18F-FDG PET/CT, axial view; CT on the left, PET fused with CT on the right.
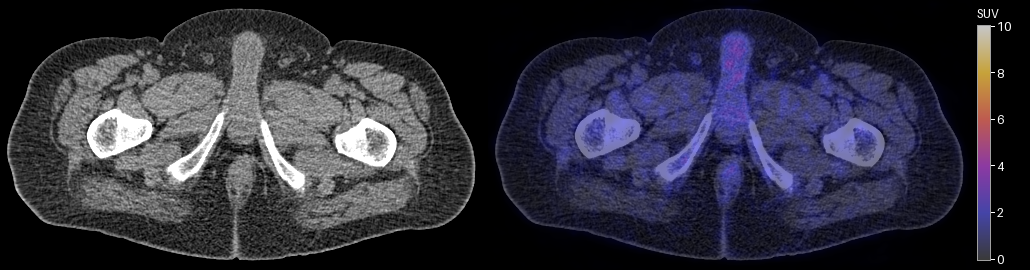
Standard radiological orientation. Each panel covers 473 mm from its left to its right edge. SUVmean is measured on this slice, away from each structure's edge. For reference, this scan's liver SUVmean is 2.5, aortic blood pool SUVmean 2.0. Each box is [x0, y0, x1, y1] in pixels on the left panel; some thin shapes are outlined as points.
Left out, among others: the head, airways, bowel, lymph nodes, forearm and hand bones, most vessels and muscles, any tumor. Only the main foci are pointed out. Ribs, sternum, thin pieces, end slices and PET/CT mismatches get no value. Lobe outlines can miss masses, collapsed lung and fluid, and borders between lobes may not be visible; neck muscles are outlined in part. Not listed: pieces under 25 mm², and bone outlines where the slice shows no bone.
Pelvic level.
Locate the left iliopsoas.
At [352, 104, 362, 114].
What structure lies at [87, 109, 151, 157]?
Right femur, SUVmean 1.5.
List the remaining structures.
Right iliopsoas: [119, 92, 138, 111]; SUVmean 1.6
Right inferior pubic (ischiopubic) ramus and ischium: outline 221,112 222,125 202,165 192,176 176,180 167,167 203,142; SUVmean 1.8
Left gluteus maximus: [296, 180, 409, 228]; SUVmean 0.7
Right gluteus maximus: [73, 177, 188, 220]; SUVmean 0.6
Left femur: [335, 118, 395, 166]; SUVmean 1.3
Left inferior pubic (ischiopubic) ramus and ischium: outline 260,120 268,126 280,156 305,177 303,189 293,188 278,173 264,142; SUVmean 1.5